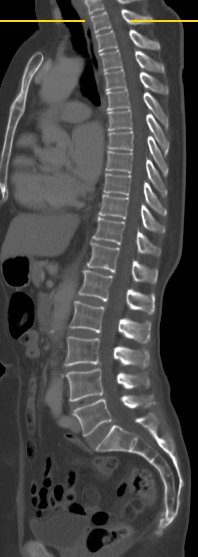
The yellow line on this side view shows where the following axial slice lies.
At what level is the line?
The line runs through the body of T1.
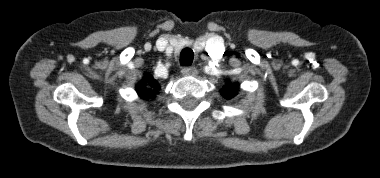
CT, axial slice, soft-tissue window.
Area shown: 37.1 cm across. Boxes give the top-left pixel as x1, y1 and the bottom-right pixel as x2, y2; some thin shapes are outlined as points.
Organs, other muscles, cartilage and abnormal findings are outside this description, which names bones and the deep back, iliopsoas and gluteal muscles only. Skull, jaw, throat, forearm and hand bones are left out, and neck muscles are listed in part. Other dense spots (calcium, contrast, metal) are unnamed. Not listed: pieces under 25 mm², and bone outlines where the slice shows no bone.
T1 vertebra at x1=171 y1=76 x2=204 y2=97 and outline 201,103 209,103 209,106 196,116 190,129 190,139 185,139 187,124 184,118 168,106 178,104 182,109 190,112. Part of T2: x1=213 y1=110 x2=223 y2=119. Left 1st rib: x1=241 y1=81 x2=256 y2=91. Left 2nd rib at x1=223 y1=107 x2=240 y2=115. Right 1st rib at x1=121 y1=89 x2=136 y2=100 and x1=165 y1=84 x2=169 y2=92. The left clavicle is at x1=246 y1=49 x2=259 y2=64. Right clavicle: x1=120 y1=48 x2=133 y2=65. Left scapula: outline 310,83 324,87 327,95 324,100 311,105 312,122 302,140 296,143 294,138 303,128 304,117 299,109 281,105 281,100 295,96. Right scapula: outline 65,83 73,85 87,97 97,96 102,100 100,105 85,108 77,116 76,126 85,140 83,144 78,142 68,125 70,108 54,98 56,88. The left deep back muscles are at x1=194 y1=115 x2=220 y2=136. Right deep back muscles at x1=154 y1=113 x2=183 y2=134.